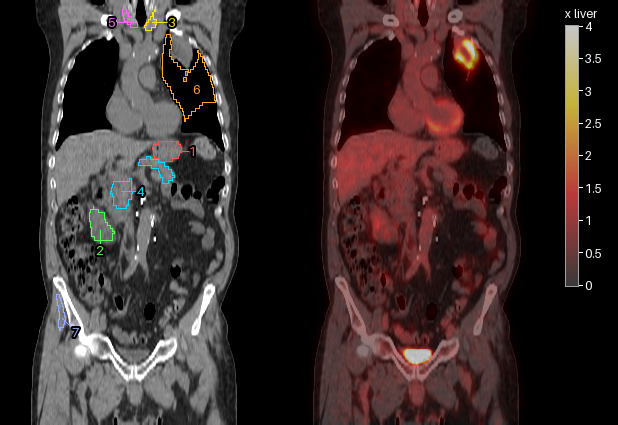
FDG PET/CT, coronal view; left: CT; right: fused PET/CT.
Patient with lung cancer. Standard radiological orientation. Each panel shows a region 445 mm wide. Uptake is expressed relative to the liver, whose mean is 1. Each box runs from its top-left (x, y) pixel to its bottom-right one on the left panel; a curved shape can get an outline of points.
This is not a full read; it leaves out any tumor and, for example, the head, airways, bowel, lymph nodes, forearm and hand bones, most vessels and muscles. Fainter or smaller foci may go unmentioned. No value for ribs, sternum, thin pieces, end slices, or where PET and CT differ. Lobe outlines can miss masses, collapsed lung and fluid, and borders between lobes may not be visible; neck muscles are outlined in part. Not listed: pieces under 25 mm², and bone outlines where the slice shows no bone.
The plane lies in the middle of the trunk.
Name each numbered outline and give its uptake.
1: stomach, mean uptake 1.0 times the liver's
2: right kidney, mean uptake 1.0 times the liver's
3: left thyroid lobe
4: pancreas, mean uptake 0.7 times the liver's
5: right thyroid lobe
6: left upper lobe, mean uptake 0.2 times the liver's
7: right gluteus minimus
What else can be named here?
Urinary bladder: (119, 347) to (148, 361); peak above 4 times the liver's mean, the top of the scale
Liver: (55, 131) to (157, 205); here 1.0 times the whole liver's mean
Left lower lobe: (182, 103) to (224, 149); mean uptake 0.2 times the liver's
Right lower lobe: (56, 103) to (110, 149); mean uptake 0.2 times the liver's
Right middle lobe: (63, 75) to (114, 108); mean uptake 0.2 times the liver's
Right upper lobe: (71, 41) to (118, 80); mean uptake 0.2 times the liver's
Myocardium: outline (156, 100) (171, 100) (180, 109) (181, 121) (178, 130) (175, 133) (170, 133) (169, 136) (149, 136) (146, 133) (142, 116) (152, 131) (169, 131) (176, 121) (176, 112) (169, 105) (165, 105) (164, 102) (156, 102)
Right atrium: (105, 91) to (140, 133); mean uptake 0.8 times the liver's
Left ventricle: (142, 103) to (175, 130); mean uptake 1.0 times the liver's
Aorta: (121, 44) to (155, 108) and (136, 209) to (153, 255); mean uptake 0.8 times the liver's
Left common iliac artery: (140, 256) to (146, 271)
Left external iliac artery: (167, 325) to (172, 330)
Right common iliac artery: (124, 256) to (139, 280)
Right external iliac artery: (100, 316) to (104, 321)
Left external iliac or femoral vein: (164, 328) to (170, 340)
Right external iliac or femoral vein: (99, 319) to (105, 330)
Inferior vena cava: (129, 247) to (134, 255) and (128, 228) to (131, 233)
Portal and splenic vein: outline (106, 159) (112, 159) (110, 166) (112, 172) (119, 172) (120, 175) (127, 175) (128, 180) (113, 180) (112, 177) (109, 177) (109, 166) (106, 165) and (150, 172) to (159, 180)
Pulmonary artery: (138, 66) to (154, 86); mean uptake 0.8 times the liver's
Right gluteus medius: (53, 306) to (54, 315)
Left gluteus minimus: (209, 303) to (212, 305)
Left iliopsoas: (173, 294) to (206, 371); mean uptake 0.3 times the liver's
Right iliopsoas: (72, 297) to (98, 333) and (65, 359) to (82, 374); mean uptake 0.4 times the liver's
Left hip bone: outline (170, 337) (175, 337) (176, 344) (172, 355) (169, 355) (168, 358) (160, 358) (141, 380) (135, 380) (135, 366) (140, 366) (141, 362) (145, 362) (152, 355) (157, 344) (160, 341) (169, 341); mean uptake 0.6 times the liver's
Left ilium: outline (208, 284) (213, 284) (214, 290) (205, 311) (202, 312) (199, 330) (197, 333) (192, 333) (192, 325) (199, 318) (205, 287); mean uptake 0.5 times the liver's
Right ilium, acetabulum and pubic bone: outline (58, 275) (65, 284) (68, 299) (81, 322) (83, 333) (101, 334) (102, 337) (107, 337) (116, 355) (123, 362) (126, 362) (127, 366) (131, 366) (131, 380) (126, 380) (123, 377) (111, 358) (99, 358) (98, 355) (93, 355) (86, 344) (82, 343) (79, 334) (71, 330) (63, 297) (53, 280); mean uptake 0.6 times the liver's
Left clavicle: (167, 9) to (179, 21)
Right clavicle: (101, 16) to (115, 27)
Right femur: (75, 344) to (87, 358)
Right ribs: (103, 31) to (111, 40) and (83, 44) to (88, 49) and (69, 59) to (74, 68) and (61, 75) to (66, 83) and (58, 94) to (63, 102) and (58, 109) to (62, 121) and (53, 131) to (58, 143) and (49, 156) to (53, 168) and (50, 178) to (55, 186) and (52, 203) to (56, 208)
Left ribs: (170, 28) to (180, 33) and (189, 37) to (196, 46) and (203, 56) to (210, 65) and (211, 75) to (216, 83) and (216, 94) to (220, 105) and (217, 112) to (222, 124) and (222, 134) to (227, 149) and (225, 162) to (229, 174) and (222, 187) to (227, 196)
There is a focus of increased uptake in the chest, left of the midline, next to the left upper lobe (peak above 4 times the liver's mean, the top of the scale), at (172, 37) to (197, 71).